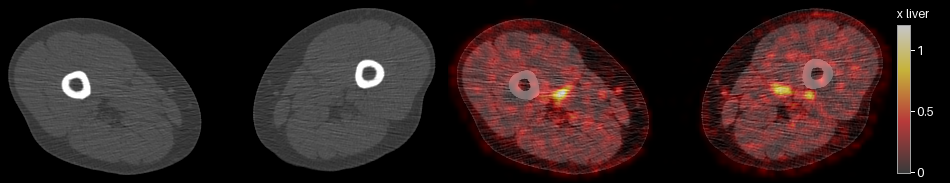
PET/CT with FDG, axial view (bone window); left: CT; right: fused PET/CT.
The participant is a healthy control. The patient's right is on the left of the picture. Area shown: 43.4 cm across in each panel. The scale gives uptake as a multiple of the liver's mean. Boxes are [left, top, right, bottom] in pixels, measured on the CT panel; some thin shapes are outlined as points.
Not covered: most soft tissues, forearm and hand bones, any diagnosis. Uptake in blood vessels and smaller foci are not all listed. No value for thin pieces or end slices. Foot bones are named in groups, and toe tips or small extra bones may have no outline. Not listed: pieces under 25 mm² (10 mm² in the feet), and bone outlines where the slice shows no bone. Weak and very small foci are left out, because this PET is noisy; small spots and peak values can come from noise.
Thigh level.
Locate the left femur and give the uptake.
At [354, 58, 385, 88]; mean uptake 0.2 times the liver's.
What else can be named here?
Right femur: [60, 70, 91, 99]; mean uptake 0.2 times the liver's